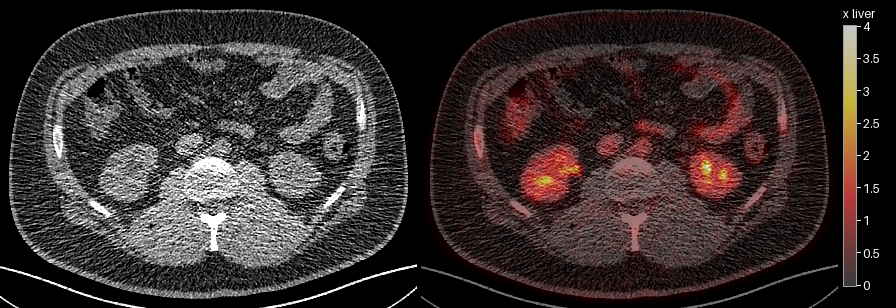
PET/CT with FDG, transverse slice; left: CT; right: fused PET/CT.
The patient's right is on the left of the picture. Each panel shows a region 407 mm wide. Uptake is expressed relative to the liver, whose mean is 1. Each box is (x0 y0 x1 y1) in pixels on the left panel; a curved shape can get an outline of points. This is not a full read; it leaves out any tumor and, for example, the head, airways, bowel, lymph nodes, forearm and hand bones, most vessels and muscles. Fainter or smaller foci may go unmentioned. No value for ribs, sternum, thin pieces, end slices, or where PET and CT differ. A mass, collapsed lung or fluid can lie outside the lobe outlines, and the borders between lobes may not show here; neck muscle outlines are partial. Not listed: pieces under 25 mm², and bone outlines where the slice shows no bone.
Abdomen.
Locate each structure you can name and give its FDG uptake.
Left kidney, (269 150 321 198), about 1.5 x liver. Right kidney at (99 143 158 202). Aorta (212 139 231 155): about 0.8 x liver. The IVC is at (176 133 201 153), about 0.8 x liver. Left paraspinal muscles, (221 212 298 264), about 0.2 x liver. Right paraspinal muscles (131 218 207 264): about 0.2 x liver. The left psoas muscle is at (236 161 264 200), about 0.3 x liver. Right psoas muscle, (159 171 183 208), about 0.2 x liver. The vertebrae (parts of two levels) are at (191 158 230 171) and outline 221,212 224,214 224,219 217,224 217,230 215,231 217,248 211,250 210,224 204,222 201,215 206,214 215,217. The right ribs are at (53 126 61 154) and (90 200 109 214). Left ribs at (358 106 364 122) and (325 186 343 207).
Increased uptake in or close to the left kidney lies at (281 160 290 177) and (298 169 305 181); highest among them: up to 3.9 x liver. Increased uptake in or close to the right kidney lies at (114 176 131 185) and (141 167 157 172); brightest of these: up to 2.9 x liver.